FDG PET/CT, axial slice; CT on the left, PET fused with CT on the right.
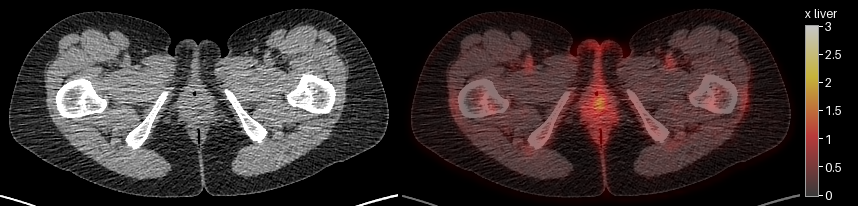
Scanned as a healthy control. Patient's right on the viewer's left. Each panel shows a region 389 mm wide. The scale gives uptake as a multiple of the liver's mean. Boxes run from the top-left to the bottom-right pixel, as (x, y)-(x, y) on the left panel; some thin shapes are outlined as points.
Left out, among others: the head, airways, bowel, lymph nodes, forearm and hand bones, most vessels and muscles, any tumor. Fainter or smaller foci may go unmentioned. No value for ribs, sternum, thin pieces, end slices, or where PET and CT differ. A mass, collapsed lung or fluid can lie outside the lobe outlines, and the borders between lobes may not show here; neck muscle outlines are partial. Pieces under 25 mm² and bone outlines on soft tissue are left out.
Pelvis.
The left gluteus maximus is at (235, 122)-(330, 175), mean uptake 0.2 times the liver's. Right gluteus maximus, (61, 122)-(168, 176), mean uptake 0.2 times the liver's. Left inferior pubic (ischiopubic) ramus and ischium, outline (224, 89) (228, 89) (248, 116) (267, 131) (263, 142) (249, 138) (240, 117) (226, 99), mean uptake 0.5 times the liver's. The right inferior pubic (ischiopubic) ramus and ischium are at outline (164, 91) (168, 91) (167, 98) (157, 111) (147, 138) (139, 147) (129, 147) (126, 142) (129, 132) (144, 121), mean uptake 0.4 times the liver's. Left femur, (288, 74)-(335, 113), mean uptake 0.3 times the liver's. The right femur is at (56, 78)-(106, 118), mean uptake 0.3 times the liver's.